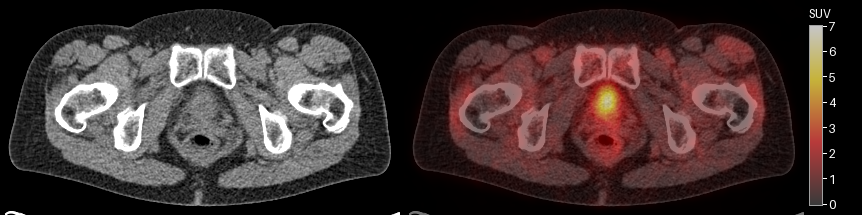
18F-FDG PET/CT, axial slice; left: CT; right: fused PET/CT.
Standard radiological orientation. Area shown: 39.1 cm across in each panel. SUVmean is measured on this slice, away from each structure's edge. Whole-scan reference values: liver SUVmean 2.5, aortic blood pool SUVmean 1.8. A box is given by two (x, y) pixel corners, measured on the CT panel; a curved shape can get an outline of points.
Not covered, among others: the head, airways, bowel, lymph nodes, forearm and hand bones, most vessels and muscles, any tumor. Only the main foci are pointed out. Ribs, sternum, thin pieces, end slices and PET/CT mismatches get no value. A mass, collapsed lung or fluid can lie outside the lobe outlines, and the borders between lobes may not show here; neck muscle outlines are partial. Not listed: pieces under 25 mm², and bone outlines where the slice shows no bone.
Pelvis.
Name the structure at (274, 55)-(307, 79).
Left iliopsoas, SUVmean 1.0.
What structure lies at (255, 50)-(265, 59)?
Left femoral vein.
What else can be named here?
Right iliopsoas: (98, 54)-(130, 76); SUVmean 1.1
Left gluteus maximus: outline (345, 132) (351, 132) (354, 137) (350, 148) (339, 159) (310, 173) (267, 185) (229, 188) (223, 183) (223, 175) (232, 169) (279, 161) (311, 144) (339, 137); SUVmean 0.7
Left femur: (287, 82)-(352, 131); SUVmean 0.7
Right gluteus maximus: (52, 132)-(179, 183); SUVmean 0.7
Right femur: (55, 81)-(118, 132); SUVmean 0.7
Urinary bladder: (195, 86)-(216, 110); peak SUV 6.3 in this picture
Right femoral artery: (132, 47)-(141, 57)
Right pubic bone: (169, 46)-(201, 86); SUVmean 1.5
Left ischium: (258, 104)-(290, 153); SUVmean 0.9
Left pubic bone: (205, 47)-(234, 88); SUVmean 1.5
Right ischium: (114, 104)-(144, 151); SUVmean 0.9